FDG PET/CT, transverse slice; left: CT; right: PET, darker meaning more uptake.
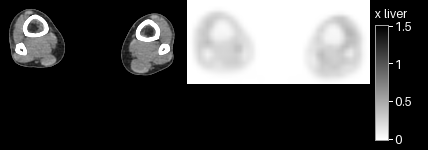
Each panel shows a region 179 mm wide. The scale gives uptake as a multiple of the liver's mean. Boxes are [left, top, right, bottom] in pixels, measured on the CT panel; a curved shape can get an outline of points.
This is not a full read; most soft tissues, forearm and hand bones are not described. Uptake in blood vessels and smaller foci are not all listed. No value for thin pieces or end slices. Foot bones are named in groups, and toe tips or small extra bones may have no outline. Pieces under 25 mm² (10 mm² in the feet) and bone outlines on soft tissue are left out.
Lower legs.
Left fibula: [158, 43, 169, 54]. The right fibula is at [15, 43, 26, 55]. Left tibia [136, 19, 159, 41]: mean uptake 0.1 times the liver's. Right tibia [23, 15, 48, 37]: mean uptake 0.1 times the liver's.